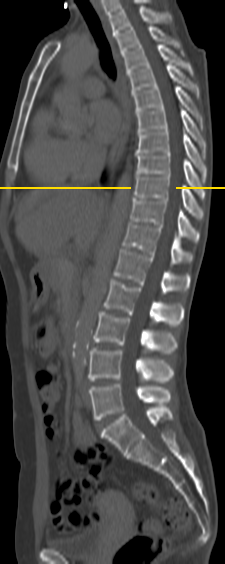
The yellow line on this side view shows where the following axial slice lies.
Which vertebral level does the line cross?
The line crosses the T10 vertebral body.
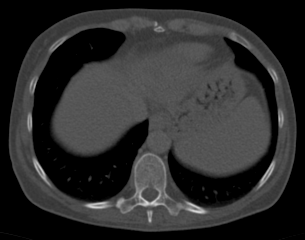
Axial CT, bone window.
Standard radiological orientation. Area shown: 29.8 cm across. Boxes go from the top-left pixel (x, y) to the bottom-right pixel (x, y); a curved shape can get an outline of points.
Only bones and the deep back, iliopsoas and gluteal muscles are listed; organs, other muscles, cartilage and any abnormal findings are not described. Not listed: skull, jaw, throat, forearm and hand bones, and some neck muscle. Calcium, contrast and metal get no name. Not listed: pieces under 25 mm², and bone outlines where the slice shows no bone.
[{"structure": "part of T9", "location": "(146, 209) to (152, 221)"}, {"structure": "T10 vertebra", "location": "(119, 154) to (179, 214)"}, {"structure": "left 6th rib", "location": "(231, 32) to (250, 48)"}, {"structure": "left 7th rib", "location": "(268, 68) to (278, 82)"}, {"structure": "left 8th rib", "location": "(279, 109) to (282, 127)"}, {"structure": "left 9th rib", "location": "(256, 162) to (273, 190)"}, {"structure": "left 10th rib", "location": "(177, 201) to (205, 213)"}, {"structure": "right 6th rib", "location": "(48, 37) to (65, 53)"}, {"structure": "right 7th rib", "location": "(29, 77) to (36, 94)"}, {"structure": "right 8th rib", "location": "(28, 114) to (32, 131)"}, {"structure": "right 9th rib", "location": "(33, 158) to (52, 187)"}, {"structure": "right 10th rib", "location": "(85, 198) to (125, 208)"}, {"structure": "sternum", "location": "(155, 25) to (163, 31)"}, {"structure": "left deep back muscles", "location": "(154, 209) to (195, 225)"}, {"structure": "right deep back muscles", "location": "(105, 208) to (145, 224)"}]